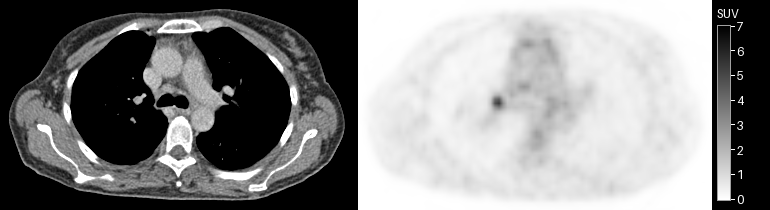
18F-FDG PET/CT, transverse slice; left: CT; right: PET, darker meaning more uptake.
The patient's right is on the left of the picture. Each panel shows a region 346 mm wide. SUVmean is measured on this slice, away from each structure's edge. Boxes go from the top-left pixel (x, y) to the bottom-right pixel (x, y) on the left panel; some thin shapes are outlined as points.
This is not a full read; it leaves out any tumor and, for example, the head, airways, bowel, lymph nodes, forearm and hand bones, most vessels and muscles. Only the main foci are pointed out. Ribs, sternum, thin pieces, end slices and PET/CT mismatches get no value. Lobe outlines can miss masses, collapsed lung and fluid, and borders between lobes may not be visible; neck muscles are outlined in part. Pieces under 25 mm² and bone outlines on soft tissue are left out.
Chest.
On this slice:
- Left lower lobe: (197, 122) to (273, 169); SUVmean about 0.6
- Left upper lobe: (192, 28) to (290, 144); SUVmean about 0.5
- Right upper lobe: (71, 31) to (167, 163); SUVmean about 0.4
- Aorta: (152, 47) to (182, 77) and (191, 105) to (214, 130); SUVmean about 1.6
- Pulmonary artery: (183, 58) to (218, 106); SUVmean about 1.6
- Left deep back muscles: (183, 165) to (208, 186); SUVmean about 0.8
- Right deep back muscles: (143, 165) to (173, 184); SUVmean about 0.8
- Left scapula: outline (312, 129) (316, 130) (315, 135) (305, 141) (300, 153) (291, 162) (269, 176) (265, 188) (250, 189) (251, 185) (262, 183) (271, 172) (289, 162) (298, 152) (304, 135)
- Right scapula: outline (39, 124) (49, 127) (55, 147) (69, 158) (83, 174) (91, 177) (107, 174) (111, 178) (98, 177) (82, 182) (77, 181) (77, 168) (53, 148) (49, 136) (38, 128)
- Sternum: (159, 19) to (199, 32)
- Vertebra: (166, 118) to (191, 152) and (157, 155) to (194, 175); SUVmean about 2.0
- Right ribs: (119, 25) to (134, 34) and (68, 70) to (76, 87) and (65, 104) to (70, 123) and (78, 142) to (97, 163)
- Left ribs: (269, 56) to (282, 72) and (289, 87) to (296, 104) and (280, 124) to (291, 144) and (214, 170) to (258, 178)
There is a focus of increased uptake in the right lung field, in or next to the right upper lobe (peak SUV 5.3 in this picture), at (134, 96) to (145, 108).